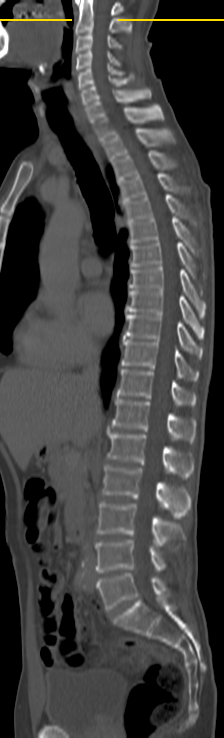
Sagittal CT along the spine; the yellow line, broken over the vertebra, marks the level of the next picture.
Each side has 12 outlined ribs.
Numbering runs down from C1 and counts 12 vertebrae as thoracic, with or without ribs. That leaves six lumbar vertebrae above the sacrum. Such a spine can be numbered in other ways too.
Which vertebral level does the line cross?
The slice is at C2.
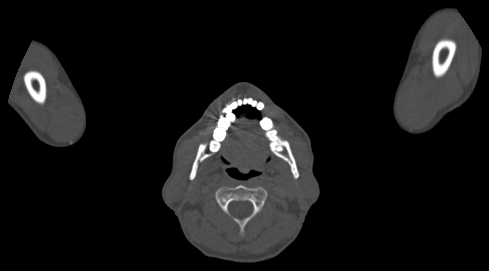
Axial CT, bone window.
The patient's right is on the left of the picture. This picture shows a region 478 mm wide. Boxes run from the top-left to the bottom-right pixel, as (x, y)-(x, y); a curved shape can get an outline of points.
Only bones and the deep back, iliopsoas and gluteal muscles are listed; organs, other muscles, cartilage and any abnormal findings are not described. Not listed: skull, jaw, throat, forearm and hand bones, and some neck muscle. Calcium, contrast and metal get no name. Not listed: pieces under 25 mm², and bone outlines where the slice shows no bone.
C2 at outline (237, 185) (261, 187) (267, 194) (261, 209) (242, 228) (242, 235) (234, 218) (240, 221) (249, 218) (254, 210) (253, 202) (231, 200) (227, 204) (227, 213) (216, 200) (216, 191) (220, 187) (235, 188). The left humerus is at (432, 37)-(456, 78). Right humerus at (24, 69)-(46, 105).